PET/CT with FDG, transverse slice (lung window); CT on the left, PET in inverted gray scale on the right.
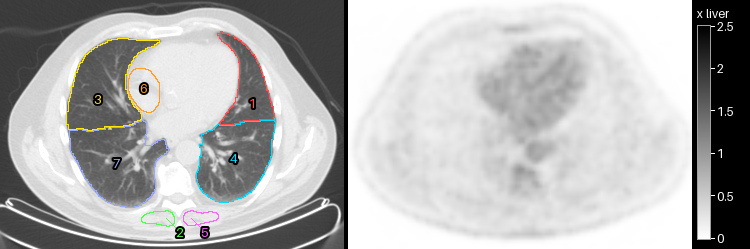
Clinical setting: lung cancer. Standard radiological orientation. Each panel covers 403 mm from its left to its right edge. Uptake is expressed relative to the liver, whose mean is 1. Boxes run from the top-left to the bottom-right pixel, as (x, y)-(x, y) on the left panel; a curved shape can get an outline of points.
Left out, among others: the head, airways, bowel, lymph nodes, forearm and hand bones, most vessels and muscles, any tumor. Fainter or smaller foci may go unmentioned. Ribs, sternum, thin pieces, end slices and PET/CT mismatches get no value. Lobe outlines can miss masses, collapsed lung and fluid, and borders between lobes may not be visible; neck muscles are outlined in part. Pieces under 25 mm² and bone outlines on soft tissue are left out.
The slice passes through the chest.
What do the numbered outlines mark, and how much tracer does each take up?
1: left upper lobe, mean uptake 0.3 times the liver's
2: right deep back muscles, mean uptake 0.3 times the liver's
3: right middle lobe, mean uptake 0.2 times the liver's
4: left lower lobe, mean uptake 0.3 times the liver's
5: left deep back muscles, mean uptake 0.3 times the liver's
6: right atrium, mean uptake 0.8 times the liver's
7: right lower lobe, mean uptake 0.3 times the liver's
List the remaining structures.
Myocardium: outline (213, 47) (223, 47) (232, 54) (237, 72) (235, 86) (227, 104) (214, 117) (208, 118) (206, 114) (225, 85) (227, 70) (224, 61) (217, 56) (210, 58) (195, 86) (183, 84) (182, 80) (200, 56); mean uptake 0.8 times the liver's
Left atrium: (153, 101)-(205, 136); mean uptake 0.8 times the liver's
Left ventricle: (180, 57)-(226, 113); mean uptake 0.8 times the liver's
Right ventricle: (148, 43)-(205, 83); mean uptake 0.7 times the liver's
Aorta: (175, 140)-(200, 164); mean uptake 0.8 times the liver's
Left scapula: outline (312, 128) (313, 131) (309, 147) (298, 156) (294, 166) (290, 170) (284, 175) (277, 177) (289, 168) (294, 158) (303, 149)
Right scapula: (39, 142)-(73, 183)
Sternum: (149, 25)-(182, 37)
Vertebrae (parts of two levels): (159, 162)-(191, 195) and (163, 201)-(194, 214) and (177, 222)-(181, 229); mean uptake 0.7 times the liver's
Right ribs: (68, 61)-(77, 84) and (60, 98)-(65, 115) and (60, 127)-(68, 144) and (72, 162)-(84, 185) and (129, 192)-(161, 214)
Left ribs: (262, 66)-(271, 87) and (274, 98)-(280, 114) and (273, 128)-(281, 149) and outline (270, 168) (272, 169) (270, 176) (262, 190) (250, 203) (245, 205) (253, 197) (253, 192)